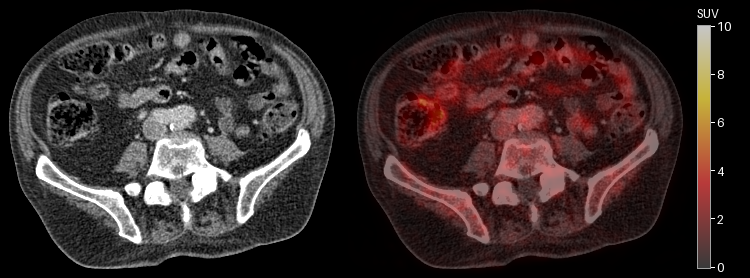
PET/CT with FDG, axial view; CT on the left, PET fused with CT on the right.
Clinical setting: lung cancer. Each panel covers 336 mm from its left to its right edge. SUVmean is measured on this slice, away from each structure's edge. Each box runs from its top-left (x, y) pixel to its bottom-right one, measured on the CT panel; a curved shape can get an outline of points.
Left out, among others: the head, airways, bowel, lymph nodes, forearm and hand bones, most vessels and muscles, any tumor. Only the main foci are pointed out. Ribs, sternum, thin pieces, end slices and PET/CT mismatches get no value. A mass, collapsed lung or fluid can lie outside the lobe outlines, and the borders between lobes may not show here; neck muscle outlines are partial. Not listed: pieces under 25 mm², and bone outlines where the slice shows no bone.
The slice passes through the pelvis.
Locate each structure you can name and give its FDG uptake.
[{"structure": "aorta", "location": "(183, 107) to (195, 120)"}, {"structure": "left common iliac artery", "location": "(170, 116) to (185, 129)"}, {"structure": "right common iliac artery", "location": "(153, 109) to (174, 123)", "uptake": "mean SUV 1.7"}, {"structure": "IVC", "location": "(146, 122) to (165, 137)"}, {"structure": "left paraspinal muscles", "location": "(195, 198) to (232, 235)", "uptake": "mean SUV 0.9"}, {"structure": "right paraspinal muscles", "location": "(139, 207) to (180, 241)", "uptake": "mean SUV 0.8"}, {"structure": "left gluteus medius", "location": "(260, 181) to (280, 200)"}, {"structure": "right gluteus medius", "location": "outline (55, 190) (92, 202) (105, 210) (114, 223) (107, 226) (97, 215) (73, 205)", "uptake": "mean SUV 1.4"}, {"structure": "left psoas muscle", "location": "(209, 136) to (239, 160)", "uptake": "mean SUV 0.9"}, {"structure": "right psoas muscle", "location": "(116, 142) to (146, 174)", "uptake": "mean SUV 1.1"}, {"structure": "left iliac bone", "location": "outline (301, 129) (308, 135) (309, 146) (305, 154) (270, 178) (255, 196) (251, 215) (245, 221) (238, 220) (241, 179) (279, 158) (295, 143)", "uptake": "mean SUV 1.5"}, {"structure": "right iliac bone", "location": "outline (41, 156) (46, 156) (59, 172) (79, 186) (118, 193) (137, 227) (140, 240) (133, 241) (119, 234) (115, 218) (94, 201) (39, 178) (36, 167)", "uptake": "mean SUV 1.6"}, {"structure": "sacrum", "location": "(126, 184) to (138, 195) and (146, 184) to (155, 192)"}, {"structure": "vertebra", "location": "(147, 139) to (226, 177) and (190, 179) to (212, 201) and (150, 189) to (169, 205)", "uptake": "mean SUV 1.8"}]